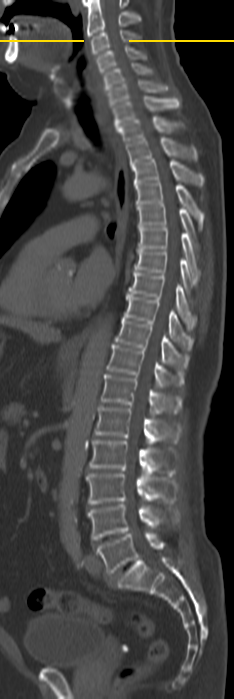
The yellow line on this side view shows where the following axial slice lies.
The slice is at C3.
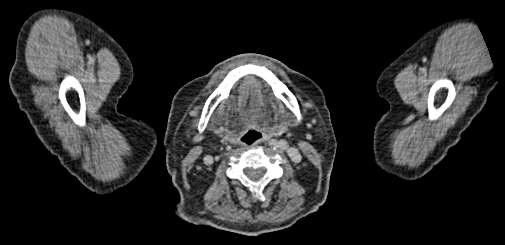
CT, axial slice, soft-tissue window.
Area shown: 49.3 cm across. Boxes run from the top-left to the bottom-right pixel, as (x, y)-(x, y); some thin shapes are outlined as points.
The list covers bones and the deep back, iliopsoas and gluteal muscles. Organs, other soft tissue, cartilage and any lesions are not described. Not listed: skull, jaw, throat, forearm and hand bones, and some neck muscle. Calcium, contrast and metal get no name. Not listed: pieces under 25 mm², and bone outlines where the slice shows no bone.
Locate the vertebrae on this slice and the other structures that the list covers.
| Structure | Location |
|---|---|
| C3 | (227, 148)-(283, 200) |
| left humerus | (428, 78)-(455, 120) |
| right humerus | (59, 75)-(85, 126) |